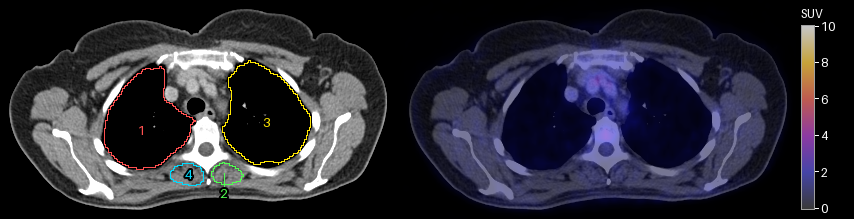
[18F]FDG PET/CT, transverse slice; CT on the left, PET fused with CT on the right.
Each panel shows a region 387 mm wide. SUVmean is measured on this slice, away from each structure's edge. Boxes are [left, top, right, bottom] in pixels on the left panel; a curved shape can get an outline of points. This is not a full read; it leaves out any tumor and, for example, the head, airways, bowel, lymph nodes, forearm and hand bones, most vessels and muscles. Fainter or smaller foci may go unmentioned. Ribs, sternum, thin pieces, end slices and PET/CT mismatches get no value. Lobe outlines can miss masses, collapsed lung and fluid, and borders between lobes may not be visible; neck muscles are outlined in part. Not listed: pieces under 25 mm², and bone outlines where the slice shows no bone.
Thoracic level.
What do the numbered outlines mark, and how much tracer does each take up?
1: upper lobe of the right lung, mean SUV 0.6
2: left paraspinal muscles, mean SUV 0.8
3: upper lobe of the left lung, mean SUV 0.6
4: right paraspinal muscles, mean SUV 0.9
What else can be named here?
Lower lobe of the left lung: [261, 162, 277, 165]
Left scapula: outline 346,113 350,115 338,127 334,147 321,169 321,176 325,181 306,189 305,185 317,176 333,144 336,119
Right scapula: outline 54,129 69,134 74,155 96,181 111,190 111,198 102,192 81,191 89,184 87,175 73,157 68,142 54,135
Sternum: [173, 50, 226, 69]
Vertebra: outline 202,119 215,123 218,147 230,157 219,159 207,170 192,159 177,159 193,150 196,142 194,126; mean SUV 2.1
Right ribs: [104, 82, 123, 112] and [94, 140, 103, 155] and [107, 160, 130, 175]
Left ribs: [279, 71, 298, 92] and [311, 113, 318, 130] and [299, 140, 313, 161] and [253, 166, 273, 173]